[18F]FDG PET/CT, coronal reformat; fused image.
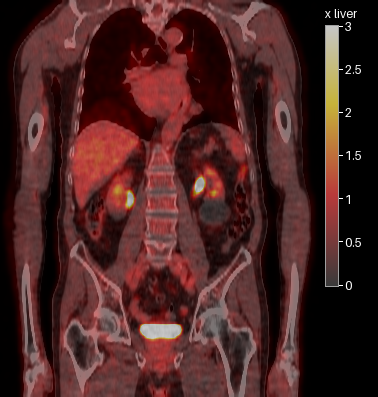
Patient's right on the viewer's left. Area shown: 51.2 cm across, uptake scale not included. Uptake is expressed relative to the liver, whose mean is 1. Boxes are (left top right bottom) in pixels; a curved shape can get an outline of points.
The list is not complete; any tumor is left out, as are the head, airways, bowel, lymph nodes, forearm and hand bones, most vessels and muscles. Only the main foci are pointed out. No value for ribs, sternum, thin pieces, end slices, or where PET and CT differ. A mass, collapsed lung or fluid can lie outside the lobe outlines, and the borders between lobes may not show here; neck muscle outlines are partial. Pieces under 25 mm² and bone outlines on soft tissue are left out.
The plane lies in the middle of the trunk.
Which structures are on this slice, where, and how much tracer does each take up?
[{"structure": "right adrenal", "location": "(133 147 137 152)"}, {"structure": "bladder", "location": "(141 322 178 333)", "uptake": "peak above the display maximum of 3 x liver"}, {"structure": "left kidney", "location": "(204 166 225 202)", "uptake": "about 1.1 x liver"}, {"structure": "right kidney", "location": "(105 172 132 221)", "uptake": "about 1.0 x liver"}, {"structure": "liver", "location": "(72 122 137 208)", "uptake": "mean uptake on this slice 1.1 times the whole liver's mean"}, {"structure": "lower lobe of the left lung", "location": "(182 106 237 130)", "uptake": "about 0.3 x liver"}, {"structure": "lower lobe of the right lung", "location": "(80 94 154 140)", "uptake": "about 0.5 x liver"}, {"structure": "middle lobe of the right lung", "location": "(82 75 130 112)", "uptake": "about 0.3 x liver"}, {"structure": "upper lobe of the left lung", "location": "(165 9 234 112)", "uptake": "about 0.3 x liver"}, {"structure": "upper lobe of the right lung", "location": "(84 9 154 83)", "uptake": "about 0.3 x liver"}, {"structure": "spleen", "location": "(215 125 244 162)", "uptake": "about 0.8 x liver"}, {"structure": "heart muscle", "location": "(190 106 195 112)"}, {"structure": "left atrium", "location": "(135 72 185 112)", "uptake": "about 0.9 x liver"}, {"structure": "aorta", "location": "(162 116 181 146) and (165 28 181 43)", "uptake": "about 0.7 x liver"}, {"structure": "left iliac artery", "location": "(176 256 184 265) and (187 272 192 283)"}, {"structure": "right iliac artery", "location": "(126 266 134 283)"}, {"structure": "left iliac vein", "location": "(169 256 181 274) and (185 281 194 296)"}, {"structure": "right iliac vein", "location": "(130 253 145 290)"}, {"structure": "pulmonary artery", "location": "(128 66 149 77) and (170 56 185 65)", "uptake": "about 0.8 x liver"}, {"structure": "right paraspinal muscles", "location": "(144 0 147 2)"}, {"structure": "left gluteus medius", "location": "(238 266 257 321)", "uptake": "about 0.3 x liver"}, {"structure": "right gluteus medius", "location": "(62 259 83 324)", "uptake": "about 0.4 x liver"}, {"structure": "left gluteus minimus", "location": "(226 278 241 324)", "uptake": "about 0.4 x liver"}, {"structure": "right gluteus minimus", "location": "(77 272 97 321)", "uptake": "about 0.4 x liver"}, {"structure": "left iliopsoas muscle", "location": "outline 178,181 178,183 180,184 180,187 181,188 181,190 183,191 184,196 186,200 186,205 188,209 188,212 189,213 189,215 190,216 191,221 193,225 193,227 195,228 195,230 197,231 197,237 198,238 200,238 200,243 201,244 201,246 203,247 203,252 205,256 205,262 207,266 207,277 208,278 211,278 212,277 212,275 214,275 215,274 215,272 217,271 217,269 222,269 223,268 223,266 228,266 229,265 229,263 230,263 229,268 227,269 227,271 225,271 224,272 224,274 220,274 219,275 219,277 217,277 216,278 216,280 213,280 212,281 212,283 207,283 206,284 206,287 203,287 202,288 202,290 200,290 200,288 199,287 197,287 197,284 195,283 195,281 193,280 192,275 190,274 189,269 187,268 187,266 185,262 185,259 183,258 183,256 181,252 180,247 179,246 179,216 180,215 180,213 179,212 179,206 178,205 178,197 179,196 179,191 181,190 181,188 180,187 178,187", "uptake": "about 0.4 x liver"}, {"structure": "right iliopsoas muscle", "location": "outline 138,191 142,191 144,200 143,230 140,246 122,283 114,283 113,280 109,280 108,277 101,274 96,266 104,272 105,269 111,269 115,265 124,228 130,218", "uptake": "about 0.4 x liver"}, {"structure": "left iliac bone and acetabulum", "location": "outline 242,247 249,253 250,262 249,265 245,265 244,268 237,271 228,284 224,297 227,315 225,318 222,315 213,315 212,318 205,319 199,328 205,338 203,343 202,340 190,340 190,331 199,294 204,288 208,288 209,284 224,275 230,266 235,265 239,250", "uptake": "about 0.3 x liver"}, {"structure": "left ischiopubic ramus and ischium", "location": "(174 353 182 368)"}, {"structure": "right iliac bone and acetabulum", "location": "outline 79,241 81,241 82,252 84,250 89,265 94,266 100,275 104,275 109,281 113,281 120,291 121,305 129,331 130,343 120,343 119,340 112,340 110,334 114,330 113,322 109,318 97,318 95,315 100,300 92,275 89,274 81,262 78,262 74,255 70,255 72,247 78,244", "uptake": "about 0.4 x liver"}, {"structure": "right ischiopubic ramus and ischium", "location": "(135 353 145 368)"}, {"structure": "sacrum", "location": "(153 263 162 268)"}, {"structure": "left femur", "location": "(200 313 255 396)", "uptake": "about 0.1 x liver"}, {"structure": "right femur", "location": "(64 313 115 393)", "uptake": "about 0.2 x liver"}, {"structure": "left humerus", "location": "(275 100 290 143)", "uptake": "about 0.2 x liver"}, {"structure": "right humerus", "location": "(28 113 42 152)", "uptake": "about 0.2 x liver"}, {"structure": "left scapula", "location": "outline 250,0 257,0 258,3 263,3 263,8 260,8 259,12 255,12 247,22 247,30 254,31 255,34 255,40 252,43 250,40 243,40 242,31 237,21 234,21 229,15 221,15 220,12 214,12 214,9 211,8 211,6 214,6 215,9 221,9 222,13 230,13 231,16 243,16 250,8", "uptake": "about 0.3 x liver"}, {"structure": "right scapula", "location": "outline 68,0 77,0 75,5 78,13 91,13 92,9 104,9 110,3 110,8 107,8 106,12 94,12 93,15 86,15 77,25 74,31 73,49 71,46 66,49 65,46 65,41 72,37 75,22 77,21 77,16 72,12"}, {"structure": "vertebrae (parts of 8 levels)", "location": "(152 0 169 5) and outline 133,0 152,3 150,12 153,16 160,16 163,12 163,6 169,6 170,3 178,3 178,5 173,9 173,12 167,13 165,24 160,24 159,21 145,21 148,15 146,9 134,5 and (149 25 160 33) and (149 150 170 168) and (146 172 174 190) and (146 194 177 212) and (145 216 176 237) and (145 241 175 258)", "uptake": "about 0.7 x liver"}, {"structure": "right ribs", "location": "(92 25 99 37) and (83 47 88 58) and (81 69 84 80) and (78 88 82 96) and (78 103 81 112) and (75 122 77 133) and (70 147 73 155) and (68 172 71 183)"}, {"structure": "left ribs", "location": "outline 181,3 189,3 190,6 197,6 198,9 203,9 203,12 210,13 215,21 212,21 211,18 207,18 206,15 202,15 201,12 196,12 195,8 179,8 178,12 176,12 176,9 181,5 and (220 31 226 40) and (228 50 233 58) and (232 69 236 77) and (232 84 236 93) and (234 100 238 112) and (238 119 242 133) and (245 144 249 155) and (250 172 252 180)"}]
On PET there is increased uptake at (194 178 204 193), in or next to the left kidney (peak above the display maximum of 3 x liver). Increased uptake in or close to the right kidney lies at (126 191 133 205); peak above the display maximum of 3 x liver.